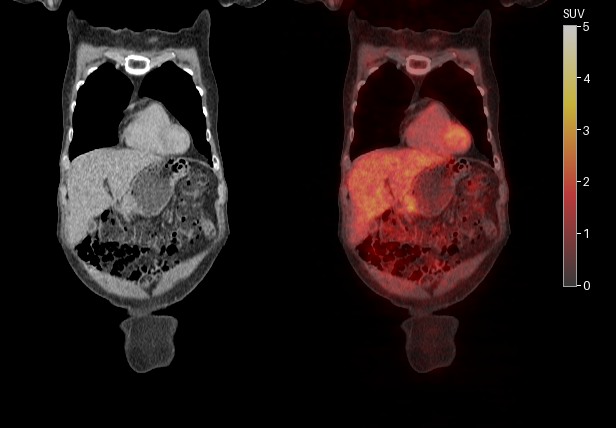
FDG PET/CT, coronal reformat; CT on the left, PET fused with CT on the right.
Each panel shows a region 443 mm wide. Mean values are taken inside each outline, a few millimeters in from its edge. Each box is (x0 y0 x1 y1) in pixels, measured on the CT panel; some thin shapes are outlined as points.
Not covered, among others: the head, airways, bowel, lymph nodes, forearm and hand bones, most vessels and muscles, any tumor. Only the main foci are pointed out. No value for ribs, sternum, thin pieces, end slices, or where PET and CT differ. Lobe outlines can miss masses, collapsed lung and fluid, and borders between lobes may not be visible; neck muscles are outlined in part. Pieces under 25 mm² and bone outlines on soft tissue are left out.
The plane lies in the front part of the trunk.
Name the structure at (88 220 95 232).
Gallbladder, mean SUV 1.3, below the liver.
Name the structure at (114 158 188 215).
Stomach with its contents, mean SUV 1.1, below the liver.
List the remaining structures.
Left ventricle: (170 128 187 149); mean SUV 2.1, similar to the liver
Sternum: (125 54 148 74)
Right ventricle: (123 103 170 153); mean SUV 1.3, below the liver
Left ribs: (182 69 192 74) and (197 88 202 95) and (203 107 206 115) and (206 130 209 140) and (212 156 217 168)
Lower lobe of the right lung: outline 85,146 89,146 92,149 86,149 85,151 81,151 80,153 77,153 70,159 70,150 75,150 76,148 84,148
Heart muscle: (161 122 191 153); mean SUV 2.1, similar to the liver
Middle lobe of the right lung: (69 103 123 149); mean SUV 0.2, well below the liver
Upper lobe of the right lung: (76 64 131 106); mean SUV 0.2, well below the liver
Liver: (67 148 162 243); mean SUV 2.0
Upper lobe of the left lung: outline 167,62 171,62 176,68 187,73 199,94 199,104 204,118 204,136 209,145 209,159 199,149 196,149 190,131 182,125 161,100 148,95 138,95 145,77; mean SUV 0.2, well below the liver
Right ribs: (88 68 94 72) and (76 81 83 89) and (72 103 75 112) and (69 130 72 140)